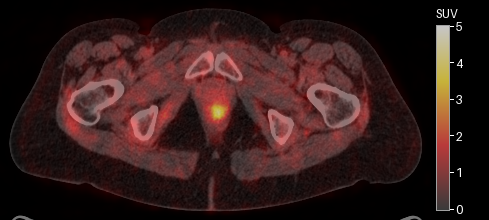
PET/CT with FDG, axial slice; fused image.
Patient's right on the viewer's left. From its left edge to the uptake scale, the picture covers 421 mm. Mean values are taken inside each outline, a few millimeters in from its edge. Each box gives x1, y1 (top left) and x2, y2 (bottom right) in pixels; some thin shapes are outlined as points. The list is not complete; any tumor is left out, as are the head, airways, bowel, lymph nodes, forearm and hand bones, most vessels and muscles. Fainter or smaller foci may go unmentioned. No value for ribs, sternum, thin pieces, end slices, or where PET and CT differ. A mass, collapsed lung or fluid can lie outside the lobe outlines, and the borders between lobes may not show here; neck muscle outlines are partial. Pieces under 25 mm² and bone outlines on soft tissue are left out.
Pelvis.
Structures:
- Left gluteus maximus: x1=235 y1=129 x2=356 y2=180; SUVmean 0.6
- Right gluteus maximus: outline 66,123 102,130 146,149 188,155 193,166 183,177 143,168 87,148 67,131; SUVmean 0.6
- Left iliopsoas: x1=301 y1=67 x2=320 y2=82
- Right iliopsoas: x1=106 y1=60 x2=128 y2=76; SUVmean 0.9
- Left ischium: x1=267 y1=109 x2=293 y2=145; SUVmean 0.9
- Left pubic bone: x1=215 y1=52 x2=242 y2=82; SUVmean 0.9
- Right ischium: x1=130 y1=106 x2=157 y2=140; SUVmean 0.9
- Right pubic bone: x1=186 y1=50 x2=213 y2=79; SUVmean 1.0
- Left femur: x1=307 y1=83 x2=359 y2=127; SUVmean 0.5
- Right femur: x1=67 y1=78 x2=123 y2=125; SUVmean 0.5